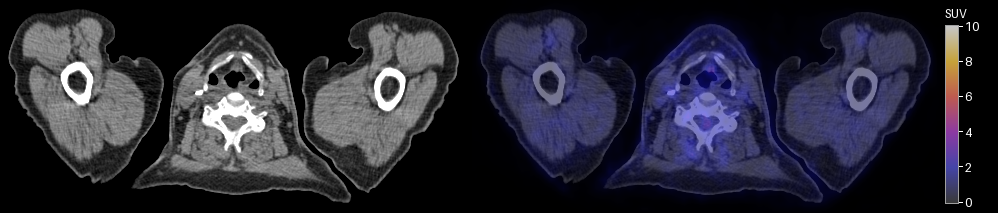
[18F]FDG PET/CT, axial view; left: CT; right: fused PET/CT.
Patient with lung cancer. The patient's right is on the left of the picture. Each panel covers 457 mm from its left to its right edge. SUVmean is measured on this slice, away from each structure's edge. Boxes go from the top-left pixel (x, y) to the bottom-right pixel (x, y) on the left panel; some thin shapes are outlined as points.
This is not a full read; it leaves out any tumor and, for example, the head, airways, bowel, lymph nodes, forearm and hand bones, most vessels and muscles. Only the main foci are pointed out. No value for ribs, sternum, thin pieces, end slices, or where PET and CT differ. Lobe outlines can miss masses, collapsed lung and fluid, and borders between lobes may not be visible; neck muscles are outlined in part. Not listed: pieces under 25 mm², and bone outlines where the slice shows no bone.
Level of the middle cervical spine.
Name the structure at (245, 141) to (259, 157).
Left deep back muscles (part).
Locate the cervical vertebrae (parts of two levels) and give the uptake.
At (228, 94) to (244, 100) and outline (223, 98) (232, 107) (242, 106) (247, 101) (253, 107) (250, 109) (252, 115) (267, 112) (262, 117) (264, 128) (249, 129) (240, 135) (239, 151) (233, 143) (226, 149) (225, 134) (216, 126) (203, 122) (205, 106) (217, 110); SUVmean about 1.6.
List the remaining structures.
Right humerus: (61, 62) to (92, 105); SUVmean about 0.5
Left humerus: (374, 67) to (404, 111); SUVmean about 0.7